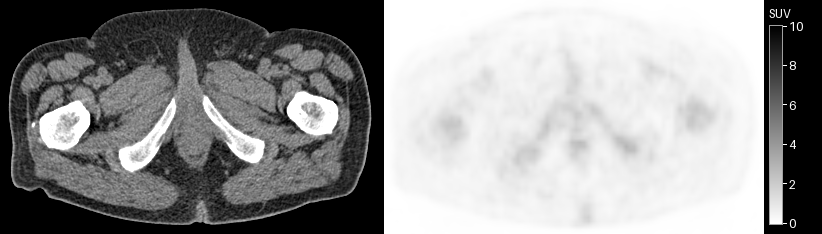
PET/CT with FDG, axial slice; left: CT; right: PET, darker meaning more uptake.
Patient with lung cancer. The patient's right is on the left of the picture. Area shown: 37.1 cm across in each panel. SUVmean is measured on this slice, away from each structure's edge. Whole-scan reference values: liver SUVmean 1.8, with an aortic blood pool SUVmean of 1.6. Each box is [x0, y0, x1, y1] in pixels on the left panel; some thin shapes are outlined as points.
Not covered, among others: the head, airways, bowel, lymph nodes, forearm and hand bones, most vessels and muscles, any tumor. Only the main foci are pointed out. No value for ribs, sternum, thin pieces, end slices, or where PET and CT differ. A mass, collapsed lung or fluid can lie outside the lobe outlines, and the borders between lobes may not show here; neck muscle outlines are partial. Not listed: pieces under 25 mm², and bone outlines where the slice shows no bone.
Pelvis.
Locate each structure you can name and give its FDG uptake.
| Structure | Location | Uptake |
|---|---|---|
| left gluteus maximus | [225, 142, 340, 203] | SUVmean 0.5 |
| right gluteus maximus | [34, 150, 175, 208] | SUVmean 0.6 |
| left iliopsoas | [282, 81, 300, 97] | SUVmean 0.7 |
| right iliopsoas | [73, 87, 92, 104] | SUVmean 0.8 |
| left inferior pubic (ischiopubic) ramus and ischium | outline 202,96 209,99 231,127 263,141 263,154 258,161 244,160 231,151 205,112 | SUVmean 1.9 |
| right inferior pubic (ischiopubic) ramus and ischium | outline 173,99 175,112 159,138 153,157 141,168 133,171 124,168 119,157 120,149 146,138 | SUVmean 1.7 |
| left femur | [287, 92, 338, 135] | SUVmean 1.5 |
| right femur | [38, 101, 89, 149] | SUVmean 1.4 |